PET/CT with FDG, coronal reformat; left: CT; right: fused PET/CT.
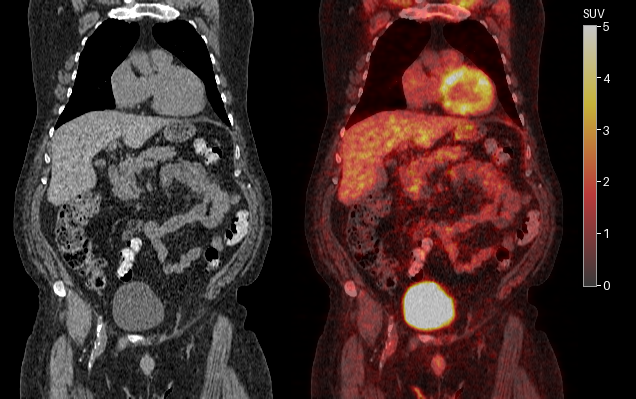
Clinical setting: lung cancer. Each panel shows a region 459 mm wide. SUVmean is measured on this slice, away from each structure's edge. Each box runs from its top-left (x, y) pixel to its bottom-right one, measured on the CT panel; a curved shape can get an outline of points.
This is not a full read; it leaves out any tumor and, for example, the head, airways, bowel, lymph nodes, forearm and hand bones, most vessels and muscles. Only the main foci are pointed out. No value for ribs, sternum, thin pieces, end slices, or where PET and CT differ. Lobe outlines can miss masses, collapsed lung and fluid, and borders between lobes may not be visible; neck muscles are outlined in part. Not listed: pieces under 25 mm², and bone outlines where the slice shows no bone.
The plane lies in the middle of the trunk.
Urinary bladder, (114, 288) to (162, 329), peak over SUV 5, where the scale ends. The gallbladder is at (96, 161) to (99, 164). Liver (47, 111) to (172, 205): SUVmean about 2.2. Right lower lobe: outline (84, 105) (101, 105) (105, 110) (84, 111) (55, 126) (62, 112) (73, 111). Right middle lobe (63, 64) to (117, 111): SUVmean about 0.4. Left upper lobe outline (174, 21) (187, 22) (192, 26) (196, 35) (203, 39) (210, 60) (215, 89) (221, 99) (223, 110) (229, 123) (225, 123) (211, 106) (204, 81) (191, 68) (185, 65) (177, 55) (161, 46) (152, 33) (152, 28) (155, 24) (167, 24): SUVmean about 0.4. Right upper lobe (79, 19) to (137, 66): SUVmean about 0.4. Pancreas outline (152, 146) (173, 146) (175, 154) (165, 160) (148, 158) (147, 160) (136, 162) (134, 165) (134, 177) (135, 186) (139, 189) (139, 194) (137, 198) (120, 198) (114, 192) (120, 175) (120, 163) (122, 161) (127, 163) (130, 157) (137, 157) (141, 152): SUVmean about 1.9. Stomach (163, 120) to (195, 141): SUVmean about 1.9. Myocardium outline (171, 66) (187, 67) (201, 81) (204, 90) (203, 110) (194, 115) (178, 117) (177, 115) (164, 115) (152, 108) (149, 82) (158, 71): SUVmean about 3.1. The right atrium is at (110, 60) to (144, 110), SUVmean about 1.6. Left ventricle (159, 73) to (196, 110): SUVmean about 2.8. Right ventricle at (140, 77) to (149, 96). The aorta is at (130, 54) to (151, 74), SUVmean about 1.3. The right external iliac or femoral artery is at (94, 317) to (101, 349). Right femoral vein: (99, 324) to (106, 347). Portal and splenic vein: (135, 161) to (156, 169) and (108, 139) to (116, 151) and (124, 159) to (129, 162). The junction of the right ventricular outflow tract and the main pulmonary artery is at (151, 49) to (170, 72), SUVmean about 1.7. The right iliopsoas is at (66, 292) to (90, 344), SUVmean about 0.9. Right ilium, (53, 281) to (64, 295), SUVmean about 1.4. Right pubic bone near the pubic tubercle: (128, 335) to (140, 342). Right clavicle at (125, 0) to (131, 3). The sternum is at (127, 4) to (166, 18). The right ribs are at (108, 9) to (117, 18) and (96, 22) to (100, 27) and (81, 37) to (86, 44) and (75, 52) to (78, 61) and (72, 71) to (76, 80) and (67, 88) to (71, 96) and (59, 107) to (64, 113) and (49, 127) to (52, 134) and (44, 154) to (48, 162). Left ribs at (189, 21) to (195, 27) and (202, 36) to (206, 42) and (210, 54) to (213, 63) and (214, 75) to (218, 83) and (221, 94) to (225, 102) and (228, 114) to (231, 123) and (235, 146) to (238, 156).
Focal uptake in the lower neck, left of the midline, at (168, 0) to (181, 6): peak SUV 3.8 in this picture.